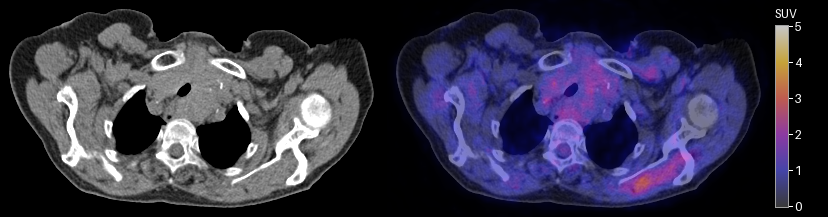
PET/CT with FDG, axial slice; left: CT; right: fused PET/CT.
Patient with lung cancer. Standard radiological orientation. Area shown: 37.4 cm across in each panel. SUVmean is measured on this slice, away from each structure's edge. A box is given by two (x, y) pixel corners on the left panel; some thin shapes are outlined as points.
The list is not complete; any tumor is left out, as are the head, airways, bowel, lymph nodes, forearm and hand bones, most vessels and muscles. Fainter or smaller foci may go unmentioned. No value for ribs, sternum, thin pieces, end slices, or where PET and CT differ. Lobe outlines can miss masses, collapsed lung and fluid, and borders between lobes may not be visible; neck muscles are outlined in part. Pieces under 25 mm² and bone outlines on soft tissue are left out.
Level of the thoracic inlet.
[{"structure": "upper lobe of the left lung", "location": "(197, 108)-(249, 167)", "uptake": "mean SUV 0.4"}, {"structure": "upper lobe of the right lung", "location": "(114, 91)-(163, 153)", "uptake": "mean SUV 0.4"}, {"structure": "left lobe of the thyroid", "location": "(183, 75)-(201, 94)"}, {"structure": "right lobe of the thyroid", "location": "(166, 76)-(182, 95)"}, {"structure": "left paraspinal muscles", "location": "(176, 166)-(204, 185)", "uptake": "mean SUV 0.9"}, {"structure": "right paraspinal muscles", "location": "(139, 161)-(167, 182)", "uptake": "mean SUV 1.0"}, {"structure": "left clavicle", "location": "(209, 58)-(244, 77)", "uptake": "mean SUV 0.6"}, {"structure": "right clavicle", "location": "(152, 51)-(184, 70)", "uptake": "mean SUV 0.7"}, {"structure": "left humerus", "location": "(300, 94)-(330, 129)", "uptake": "mean SUV 0.4"}, {"structure": "left scapula", "location": "outline (298, 116) (307, 125) (318, 129) (315, 136) (304, 138) (299, 143) (307, 164) (303, 179) (291, 185) (285, 183) (296, 167) (293, 154) (286, 150) (270, 167) (260, 169) (232, 186) (233, 179) (276, 156) (274, 143) (294, 127)", "uptake": "mean SUV 0.8"}, {"structure": "right scapula", "location": "outline (65, 87) (71, 89) (77, 102) (72, 123) (77, 142) (85, 151) (102, 153) (118, 172) (117, 180) (103, 167) (102, 160) (93, 155) (82, 158) (74, 166) (63, 160) (63, 155) (71, 147) (66, 129) (70, 112) (57, 95)", "uptake": "mean SUV 0.8"}, {"structure": "vertebrae (parts of two levels)", "location": "(168, 118)-(195, 134) and (156, 129)-(206, 170)"}, {"structure": "right ribs", "location": "(124, 86)-(144, 100) and (105, 121)-(112, 137) and (107, 151)-(118, 160)"}, {"structure": "left ribs", "location": "(237, 103)-(247, 120) and (193, 139)-(197, 149) and (247, 143)-(256, 157) and (225, 168)-(239, 174)"}]
A focus of increased uptake lies in the lower neck or upper chest, left of the midline, next to the left scapula, at (249, 177)-(262, 189); SUV up to 3.0 here.